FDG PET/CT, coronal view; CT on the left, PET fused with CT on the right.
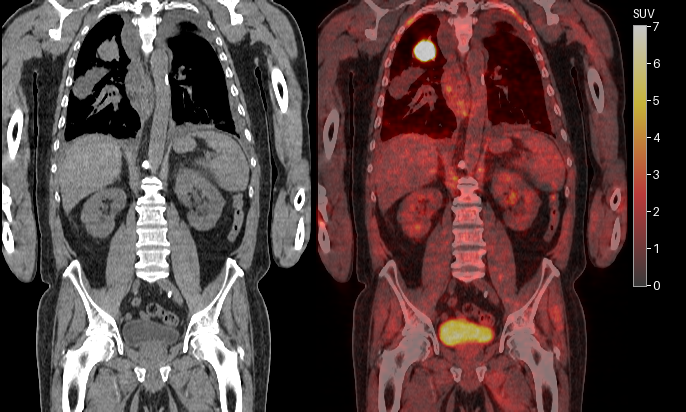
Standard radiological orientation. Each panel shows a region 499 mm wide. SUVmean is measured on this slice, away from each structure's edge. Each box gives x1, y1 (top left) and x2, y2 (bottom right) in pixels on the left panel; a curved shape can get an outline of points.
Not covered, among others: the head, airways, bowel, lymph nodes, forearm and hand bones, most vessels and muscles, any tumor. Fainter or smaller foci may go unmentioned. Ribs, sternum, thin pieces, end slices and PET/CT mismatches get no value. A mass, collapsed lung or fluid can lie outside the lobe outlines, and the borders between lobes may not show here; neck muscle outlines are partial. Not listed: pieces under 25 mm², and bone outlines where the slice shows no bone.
The plane lies in the back part of the trunk.
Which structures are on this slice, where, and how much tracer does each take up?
Right adrenal: x1=118 y1=169 x2=120 y2=175. Bladder, x1=122 y1=320 x2=178 y2=345, SUV up to 6.4 here. Left kidney, x1=174 y1=169 x2=224 y2=229, mean SUV 1.6. The right kidney is at x1=80 y1=187 x2=126 y2=237, mean SUV 1.8. Liver, x1=58 y1=135 x2=121 y2=214, mean SUV 1.6. The lower lobe of the left lung is at x1=168 y1=30 x2=238 y2=136, mean SUV 0.8. Lower lobe of the right lung x1=64 y1=71 x2=140 y2=139: mean SUV 1.1. Upper lobe of the left lung: x1=180 y1=22 x2=195 y2=33. Upper lobe of the right lung, outline 108,15 119,15 123,19 121,21 120,31 118,34 118,40 119,44 125,54 125,57 128,60 128,63 124,67 125,70 122,70 121,68 116,66 115,70 116,71 120,71 120,72 112,72 111,67 109,65 105,65 105,64 110,64 111,62 117,62 120,66 121,65 121,62 119,61 121,49 116,40 116,34 113,33 112,35 113,32 115,31 114,29 112,29 110,32 110,36 105,35 103,38 101,38 100,42 95,45 95,48 93,51 94,52 93,57 96,60 100,60 101,65 97,65 97,62 94,61 93,58 91,57 90,61 88,62 89,66 87,66 84,69 83,72 78,72 76,75 76,78 74,78 74,71 75,70 75,66 77,63 77,56 79,55 80,49 82,48 82,43 85,37 88,35 92,28 96,25 97,22 102,21, mean SUV 0.7. Spleen, x1=188 y1=131 x2=248 y2=190, mean SUV 1.7. Stomach with its contents x1=172 y1=137 x2=195 y2=153: mean SUV 1.7. The aorta is at x1=148 y1=49 x2=168 y2=169, mean SUV 1.4. The left iliac vein is at outline 163,277 166,277 177,288 182,298 181,304 175,301 168,289 163,289 159,286 157,281, mean SUV 1.1. Right iliac vein at x1=131 y1=279 x2=139 y2=289. Portal or splenic vein: x1=206 y1=154 x2=210 y2=158. Left gluteus medius, x1=232 y1=277 x2=246 y2=338, mean SUV 1.8. The right gluteus medius is at x1=54 y1=279 x2=73 y2=347, mean SUV 1.2. The left gluteus minimus is at x1=220 y1=294 x2=236 y2=340, mean SUV 1.3. Right gluteus minimus, x1=68 y1=290 x2=85 y2=342, mean SUV 1.7. The left iliopsoas muscle is at outline 169,206 174,208 180,222 187,228 193,243 199,291 201,292 219,272 223,272 224,275 223,284 213,296 213,299 198,312 190,310 171,269 171,258 169,257 171,243 168,239 169,223 166,218, mean SUV 1.2. The right iliopsoas muscle is at x1=85 y1=208 x2=135 y2=315, mean SUV 1.2. Left iliac bone and acetabulum outline 228,258 234,260 243,274 235,277 234,282 231,283 221,302 215,318 217,332 213,336 212,334 200,334 191,342 188,342 187,349 183,351 183,341 185,340 185,333 191,316 199,313 216,297 216,294 224,284: mean SUV 1.3. Left pubis, x1=159 y1=365 x2=170 y2=381, mean SUV 1.2. Right iliac bone and acetabulum, outline 72,260 76,260 79,264 81,282 88,295 100,309 114,320 121,341 121,353 119,353 115,342 112,344 107,338 92,338 87,334 89,318 85,305 71,279 67,274 63,274, mean SUV 1.1. The right pubis is at x1=134 y1=367 x2=144 y2=381, mean SUV 1.0. Left femur, x1=191 y1=333 x2=243 y2=411, mean SUV 0.7. Right femur x1=62 y1=333 x2=112 y2=411: mean SUV 0.6. The left humerus is at x1=271 y1=67 x2=287 y2=111, mean SUV 0.5. Right humerus, x1=7 y1=109 x2=22 y2=158 and x1=1 y1=184 x2=9 y2=198, mean SUV 0.5. Left scapula, x1=216 y1=0 x2=242 y2=25, mean SUV 0.8. Right scapula outline 48,0 55,0 60,6 72,9 61,22 60,35 57,40 51,38 49,30 60,25 60,17 55,7 and x1=79 y1=0 x2=98 y2=8: mean SUV 0.9. Vertebrae (parts of 11 levels) x1=135 y1=0 x2=157 y2=5 and x1=124 y1=2 x2=140 y2=14 and x1=150 y1=2 x2=166 y2=18 and x1=138 y1=21 x2=154 y2=35 and x1=141 y1=36 x2=154 y2=48 and x1=143 y1=49 x2=151 y2=53 and x1=143 y1=163 x2=146 y2=166 and x1=143 y1=178 x2=160 y2=183 and x1=136 y1=185 x2=164 y2=203 and x1=136 y1=206 x2=165 y2=224 and x1=136 y1=228 x2=168 y2=246 and x1=135 y1=249 x2=168 y2=267 and x1=136 y1=272 x2=167 y2=280: mean SUV 2.0. Right ribs: outline 119,4 123,4 126,8 112,10 111,12 106,12 105,14 98,16 101,11 103,11 106,7 118,6 and x1=132 y1=17 x2=135 y2=25 and x1=82 y1=26 x2=87 y2=35 and x1=74 y1=41 x2=79 y2=50 and x1=68 y1=58 x2=74 y2=66 and x1=65 y1=77 x2=71 y2=85 and x1=62 y1=96 x2=67 y2=106 and x1=58 y1=118 x2=64 y2=128 and x1=54 y1=140 x2=58 y2=149 and x1=51 y1=165 x2=55 y2=171 and x1=55 y1=191 x2=59 y2=199. Left ribs: outline 171,2 173,2 174,4 190,4 191,6 195,7 196,12 195,10 185,8 184,6 172,6 171,8 165,8 166,4 170,4 and x1=157 y1=17 x2=160 y2=23 and x1=207 y1=22 x2=213 y2=29 and x1=216 y1=37 x2=221 y2=46 and x1=220 y1=52 x2=226 y2=59 and x1=226 y1=67 x2=231 y2=76 and x1=230 y1=86 x2=237 y2=95 and x1=238 y1=105 x2=243 y2=115 and x1=244 y1=129 x2=249 y2=139 and x1=251 y1=157 x2=254 y2=166 and x1=249 y1=187 x2=252 y2=196.
A focus of increased uptake lies in the right lung field, in or next to the upper lobe of the right lung, at x1=96 y1=37 x2=120 y2=63; peak above the display maximum of SUV 7. A focus of increased uptake lies in the lower neck or upper chest, right of the midline, next to the upper lobe of the right lung, at x1=89 y1=17 x2=100 y2=25; SUV up to 4.3 here. There is a focus of increased uptake in the lower neck or upper chest, left of the midline, next to a left rib (SUV up to 3.6 here), at x1=193 y1=11 x2=206 y2=23. There is a focus of increased uptake in the chest, right of the midline, next to the upper lobe of the right lung and a right rib (SUV up to 3.2 here), at x1=79 y1=36 x2=82 y2=40. Focal uptake in the lower neck, left of the midline, next to a left rib, at x1=177 y1=0 x2=180 y2=1: SUV up to 2.7 here.